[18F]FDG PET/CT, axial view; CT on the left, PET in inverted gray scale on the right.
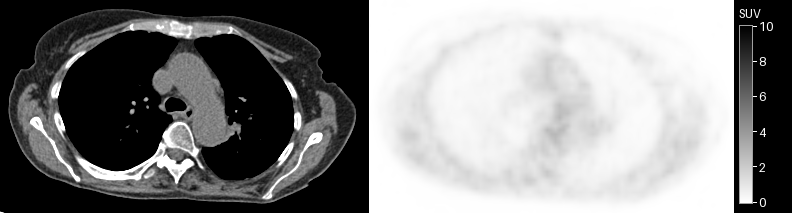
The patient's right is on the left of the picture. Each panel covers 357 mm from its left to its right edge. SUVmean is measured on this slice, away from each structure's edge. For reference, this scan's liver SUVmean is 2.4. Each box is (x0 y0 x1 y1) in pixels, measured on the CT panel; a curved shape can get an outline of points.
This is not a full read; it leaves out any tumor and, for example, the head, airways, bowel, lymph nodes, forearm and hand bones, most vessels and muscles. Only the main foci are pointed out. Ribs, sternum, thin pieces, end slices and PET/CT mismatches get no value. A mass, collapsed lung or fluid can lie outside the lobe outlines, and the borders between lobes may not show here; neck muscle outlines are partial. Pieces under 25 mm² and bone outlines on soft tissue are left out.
Chest.
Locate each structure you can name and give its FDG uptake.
[{"structure": "lower lobe of the right lung", "location": "outline 152,152 153,152 153,153 152,153 150,155 150,156 146,157 145,159 143,160 143,161 138,162 137,164 132,165 131,167 129,167 128,168 124,168 123,170 110,170 109,168 104,168 103,167 100,167 99,165 94,164 93,162 89,161 89,160 116,160 117,162 137,162 138,160 142,160 143,158 148,157 149,155 150,155 152,153"}, {"structure": "upper lobe of the left lung", "location": "(195 35 293 179)", "uptake": "mean SUV 0.3, well below the liver"}, {"structure": "upper lobe of the right lung", "location": "(58 31 176 161)", "uptake": "mean SUV 0.4, well below the liver"}, {"structure": "aorta", "location": "(171 54 226 145)", "uptake": "mean SUV 1.4, below the liver"}, {"structure": "left paraspinal muscles", "location": "(181 171 213 190)", "uptake": "mean SUV 0.9"}, {"structure": "right paraspinal muscles", "location": "(141 171 171 188)", "uptake": "mean SUV 1.6"}, {"structure": "left scapula", "location": "outline 316,132 321,134 321,139 311,144 303,152 297,167 274,186 271,196 264,197 272,186 297,164 309,137"}, {"structure": "right scapula", "location": "outline 34,117 40,119 43,129 54,142 59,155 72,169 78,180 57,157 48,138 31,124 30,121"}, {"structure": "sternum", "location": "(164 22 194 37)"}, {"structure": "vertebrae (parts of two levels)", "location": "(164 122 195 155) and (162 156 174 162) and (158 160 192 181) and (144 170 154 178)", "uptake": "mean SUV 2.0"}, {"structure": "right ribs", "location": "(66 52 83 68) and (52 83 60 97) and (55 114 65 137) and outline 160,145 160,156 137,179 98,177 78,161 80,158 106,171 126,171 153,156"}, {"structure": "left ribs", "location": "(227 28 236 33) and (284 80 296 99) and (294 112 300 130) and (278 143 293 165) and (192 150 201 166)"}]